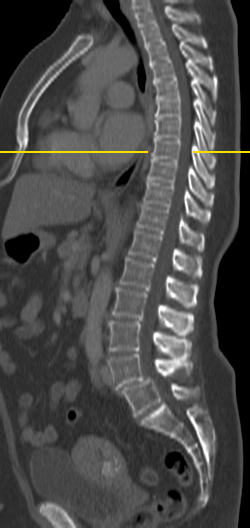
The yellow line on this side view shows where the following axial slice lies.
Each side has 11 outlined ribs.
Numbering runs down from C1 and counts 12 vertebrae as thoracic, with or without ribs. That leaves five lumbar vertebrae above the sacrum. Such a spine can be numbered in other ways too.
Level: T8.
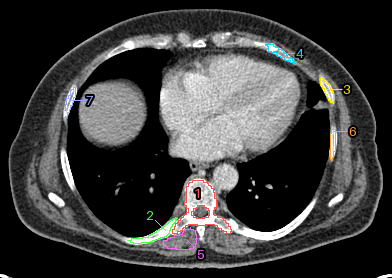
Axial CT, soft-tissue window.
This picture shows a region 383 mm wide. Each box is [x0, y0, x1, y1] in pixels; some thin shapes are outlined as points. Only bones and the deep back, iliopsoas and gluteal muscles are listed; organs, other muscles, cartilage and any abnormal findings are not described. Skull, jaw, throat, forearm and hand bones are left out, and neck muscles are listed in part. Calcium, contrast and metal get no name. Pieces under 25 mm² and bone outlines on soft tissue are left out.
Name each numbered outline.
1: T8 vertebra
2: right 8th rib
3: left 6th rib
4: left 5th rib
5: right deep back muscles
6: left 7th rib
7: right 6th rib
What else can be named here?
Part of T7: [197, 226, 203, 236]
Left 8th rib: outline 313,201 301,222 283,236 273,239 259,239 237,233 226,219 231,219 241,229 246,227 256,232 275,232 292,223
Right 5th rib: [106, 41, 133, 57]
Right 7th rib: [62, 150, 75, 189]
Sternum: [195, 42, 205, 47]
Left scapula: [330, 195, 341, 204]
Right scapula: [49, 194, 62, 205]
Left deep back muscles: [207, 227, 242, 248]